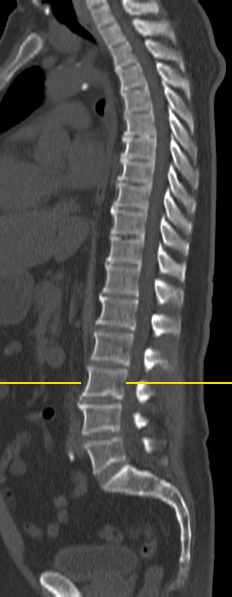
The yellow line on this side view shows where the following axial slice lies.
The slice is at L3.
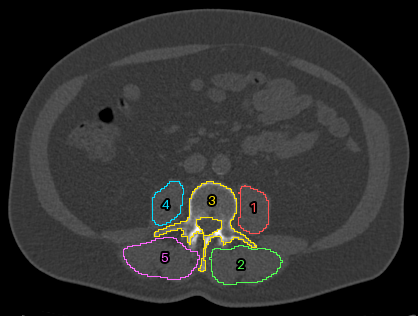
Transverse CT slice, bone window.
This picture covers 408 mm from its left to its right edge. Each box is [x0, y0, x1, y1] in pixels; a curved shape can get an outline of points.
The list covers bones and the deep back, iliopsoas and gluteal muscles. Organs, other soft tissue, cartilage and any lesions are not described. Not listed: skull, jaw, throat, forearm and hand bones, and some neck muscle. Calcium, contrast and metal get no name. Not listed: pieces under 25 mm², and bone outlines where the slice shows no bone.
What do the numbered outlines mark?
1: left psoas
2: left deep back muscles
3: L3 vertebra
4: right psoas
5: right deep back muscles
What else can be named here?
Part of L2: [189, 234, 197, 248]